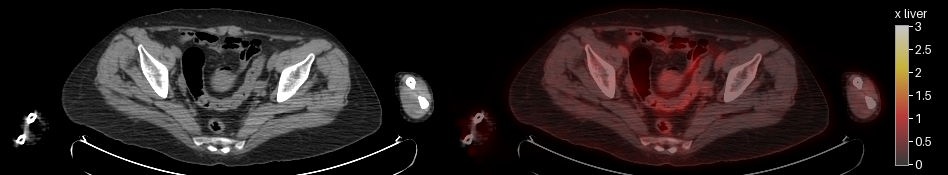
[18F]FDG PET/CT, axial view; left: CT; right: fused PET/CT.
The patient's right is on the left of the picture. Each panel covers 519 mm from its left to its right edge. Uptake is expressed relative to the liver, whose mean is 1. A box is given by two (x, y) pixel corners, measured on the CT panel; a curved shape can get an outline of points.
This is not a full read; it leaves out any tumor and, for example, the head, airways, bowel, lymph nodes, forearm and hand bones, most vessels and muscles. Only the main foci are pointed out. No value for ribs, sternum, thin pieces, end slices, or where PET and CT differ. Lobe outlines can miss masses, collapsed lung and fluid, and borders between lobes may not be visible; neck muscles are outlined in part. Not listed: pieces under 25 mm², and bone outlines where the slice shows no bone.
The slice passes through the pelvis.
On this slice:
- Left external iliac artery: (271, 53)-(276, 58)
- Right external iliac artery: (171, 46)-(176, 50)
- Left external iliac vein: (266, 58)-(274, 70)
- Right external iliac vein: (174, 49)-(180, 58)
- Left gluteus maximus: outline (325, 110) (334, 112) (328, 123) (296, 128) (258, 146) (249, 144) (255, 133) (280, 118); about 0.2 x liver
- Right gluteus maximus: outline (103, 88) (171, 118) (186, 131) (191, 144) (184, 143) (157, 125) (130, 117) (114, 108) (104, 99) (101, 91); about 0.3 x liver
- Left gluteus medius: (291, 60)-(346, 110); about 0.2 x liver
- Right gluteus medius: (98, 45)-(134, 95); about 0.3 x liver
- Left gluteus minimus: outline (324, 56) (330, 60) (324, 75) (297, 97) (297, 92) (312, 75) (318, 60); about 0.2 x liver
- Right gluteus minimus: outline (125, 42) (130, 44) (136, 66) (152, 92) (139, 87) (122, 67) (120, 56); about 0.3 x liver
- Left iliopsoas muscle: (274, 40)-(323, 70); about 0.2 x liver
- Right iliopsoas muscle: (134, 32)-(173, 67); about 0.3 x liver
- Left iliac bone: (277, 54)-(314, 101); about 0.3 x liver
- Right iliac bone: (138, 45)-(167, 97); about 0.4 x liver
- Sacrum: (194, 137)-(243, 152)